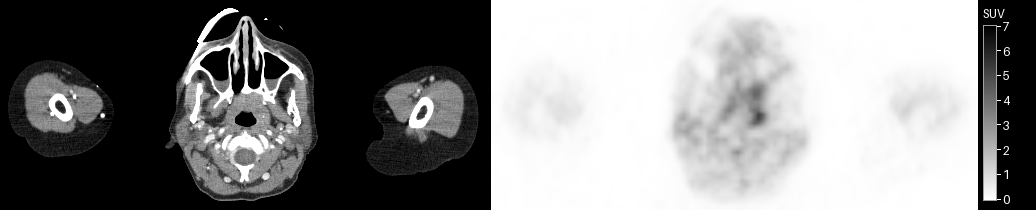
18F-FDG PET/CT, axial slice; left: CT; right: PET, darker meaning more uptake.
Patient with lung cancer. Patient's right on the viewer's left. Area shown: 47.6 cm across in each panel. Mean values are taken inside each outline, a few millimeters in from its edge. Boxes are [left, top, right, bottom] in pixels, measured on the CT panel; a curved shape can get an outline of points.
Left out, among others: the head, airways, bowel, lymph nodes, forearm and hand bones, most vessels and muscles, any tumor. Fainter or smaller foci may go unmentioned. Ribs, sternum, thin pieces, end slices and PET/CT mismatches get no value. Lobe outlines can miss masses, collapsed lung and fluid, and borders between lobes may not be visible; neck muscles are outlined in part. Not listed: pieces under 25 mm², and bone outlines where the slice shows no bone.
Level of the upper cervical spine.
[{"structure": "left humerus", "location": "[409, 96, 433, 128]", "uptake": "mean SUV 0.7"}, {"structure": "right humerus", "location": "[49, 93, 72, 122]", "uptake": "mean SUV 0.7"}, {"structure": "cervical vertebrae (parts of two levels)", "location": "[232, 134, 258, 150] and [223, 136, 231, 148] and [259, 136, 268, 147] and [236, 165, 249, 181]"}]
There is a focus of increased uptake at the level of the upper neck, left of the midline, in front of the spine (SUV up to 5.2 here), at [246, 83, 275, 126]. There is a focus of increased uptake at the level of the upper neck, near the midline, in front of the spine (SUV up to 3.5 here), at [233, 96, 246, 118].